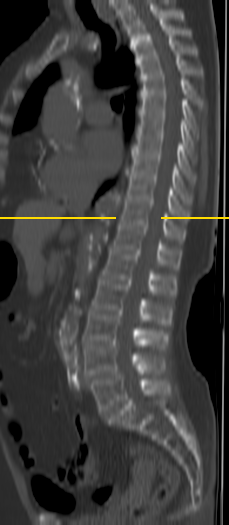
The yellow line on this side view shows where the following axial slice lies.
The line crosses the T11 vertebral body.
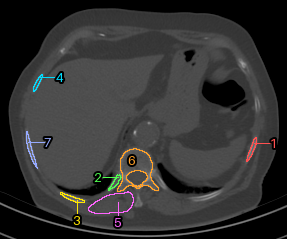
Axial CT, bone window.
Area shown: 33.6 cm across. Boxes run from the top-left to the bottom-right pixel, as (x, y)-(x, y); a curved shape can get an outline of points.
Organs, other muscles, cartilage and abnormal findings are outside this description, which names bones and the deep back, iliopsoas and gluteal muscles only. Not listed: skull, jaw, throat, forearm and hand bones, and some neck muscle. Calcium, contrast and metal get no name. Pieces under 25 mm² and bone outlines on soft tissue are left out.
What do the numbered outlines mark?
1: left rib 9
2: right rib 11
3: right rib 10
4: right rib 8
5: right paraspinal muscles
6: T11
7: right rib 9
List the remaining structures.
Part of T10: (135, 195)-(141, 206)
Left rib 7: (241, 67)-(248, 73)
Left rib 8: (255, 96)-(259, 111)
Left rib 10: (190, 190)-(221, 201)
Left rib 11: (153, 171)-(166, 188)
Left paraspinal muscles: (142, 191)-(184, 212)